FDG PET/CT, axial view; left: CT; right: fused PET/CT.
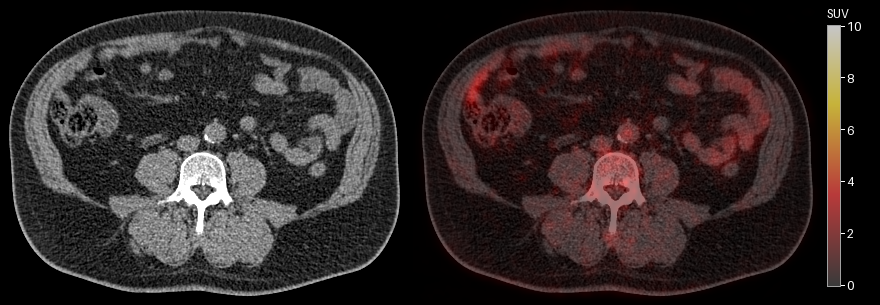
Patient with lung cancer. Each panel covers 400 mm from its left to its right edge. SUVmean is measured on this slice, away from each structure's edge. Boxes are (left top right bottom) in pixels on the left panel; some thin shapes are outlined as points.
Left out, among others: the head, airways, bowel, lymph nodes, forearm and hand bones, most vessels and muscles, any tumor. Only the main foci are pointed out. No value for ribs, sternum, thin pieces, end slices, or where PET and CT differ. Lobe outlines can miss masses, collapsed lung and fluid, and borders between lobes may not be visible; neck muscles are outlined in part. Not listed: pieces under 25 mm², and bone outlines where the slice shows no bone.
Abdomen.
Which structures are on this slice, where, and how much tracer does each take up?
Outlined structures:
- Aorta: (204 122 225 142); SUVmean 2.0
- Inferior vena cava: (177 135 199 151); SUVmean 1.6
- Left deep back muscles: (206 208 269 265); SUVmean 0.8
- Right deep back muscles: (132 206 194 262); SUVmean 0.7
- Left psoas: (227 152 263 196); SUVmean 1.0
- Right psoas: (138 149 177 191); SUVmean 0.9
- Vertebra: (167 152 231 231); SUVmean 1.9